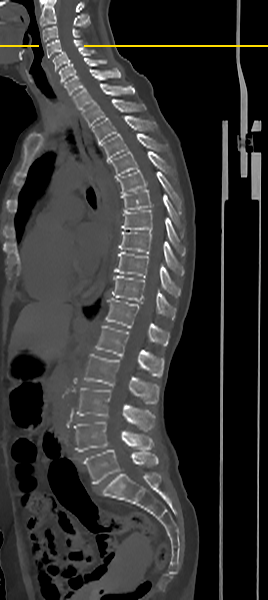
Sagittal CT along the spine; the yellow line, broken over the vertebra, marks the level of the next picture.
The slice is at C4.
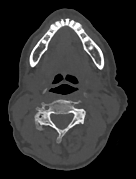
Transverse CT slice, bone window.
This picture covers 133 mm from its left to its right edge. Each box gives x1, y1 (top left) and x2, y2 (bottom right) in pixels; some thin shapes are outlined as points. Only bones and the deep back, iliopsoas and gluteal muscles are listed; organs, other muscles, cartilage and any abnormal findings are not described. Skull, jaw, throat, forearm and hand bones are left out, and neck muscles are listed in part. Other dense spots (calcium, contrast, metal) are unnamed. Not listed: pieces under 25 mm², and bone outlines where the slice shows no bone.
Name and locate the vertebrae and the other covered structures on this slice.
[{"structure": "C4 vertebra", "location": "x1=35 y1=98 x2=86 y2=142"}]